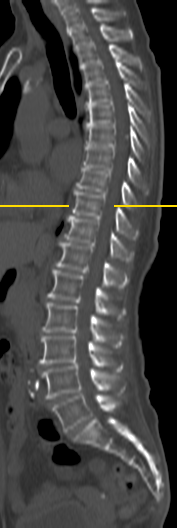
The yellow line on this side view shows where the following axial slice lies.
The line runs through the body of T10.
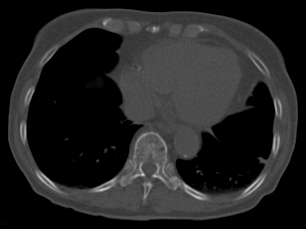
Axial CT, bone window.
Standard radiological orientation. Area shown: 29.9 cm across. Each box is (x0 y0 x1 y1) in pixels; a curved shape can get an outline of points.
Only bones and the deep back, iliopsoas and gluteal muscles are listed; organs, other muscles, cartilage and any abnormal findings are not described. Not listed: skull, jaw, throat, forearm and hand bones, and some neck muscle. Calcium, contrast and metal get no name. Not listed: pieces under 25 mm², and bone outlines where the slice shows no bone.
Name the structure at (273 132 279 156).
Left 8th rib.
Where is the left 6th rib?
At (247 52 268 74).
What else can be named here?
Left 7th rib: (273 97 280 117)
Right 10th rib: (90 160 131 191)
Right deep back muscles: (101 183 142 205)
Left 10th rib: outline 168,164 171,165 173,174 181,182 206,195 209,199 198,199 177,186 167,170
Part of T9: (143 183 151 200)
Right 9th rib: (35 169 60 193)
Left 9th rib: (238 172 266 197)
Right 6th rib: (41 46 57 63)
T10 vertebra: (121 132 175 190)
Right 8th rib: (19 121 25 142)
Right 7th rib: (24 86 34 103)
Left deep back muscles: (150 184 197 210)